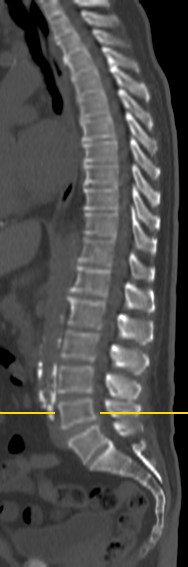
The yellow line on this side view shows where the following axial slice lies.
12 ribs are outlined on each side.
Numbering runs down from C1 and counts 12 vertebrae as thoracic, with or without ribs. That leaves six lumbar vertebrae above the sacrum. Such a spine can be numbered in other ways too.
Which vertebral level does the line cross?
The slice is at L5.
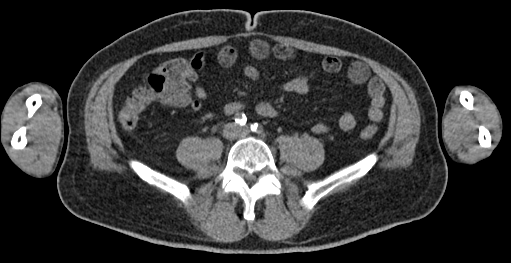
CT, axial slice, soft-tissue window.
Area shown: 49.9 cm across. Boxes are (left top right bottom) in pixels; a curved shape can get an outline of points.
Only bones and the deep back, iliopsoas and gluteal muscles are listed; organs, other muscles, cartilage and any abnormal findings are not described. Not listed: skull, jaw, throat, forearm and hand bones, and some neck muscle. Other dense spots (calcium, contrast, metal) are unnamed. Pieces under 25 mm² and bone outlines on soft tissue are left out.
Structures:
- L5 vertebra: (220 138 273 177) and outline 232,175 249,188 263,179 276,188 277,194 269,192 258,197 253,204 253,218 246,218 246,202 240,193 226,190
- Part of L6: (266 176 279 185) and (223 175 230 186)
- Left ilium: outline 374,153 376,161 365,174 332,187 310,209 301,203 312,184 330,178
- Right ilium: outline 131,161 185,185 190,191 187,203 141,178 129,164
- Left deep back muscles: (258 195 302 238)
- Right deep back muscles: (194 187 243 238)
- Left psoas: (277 136 322 169)
- Right psoas: (178 138 222 174)